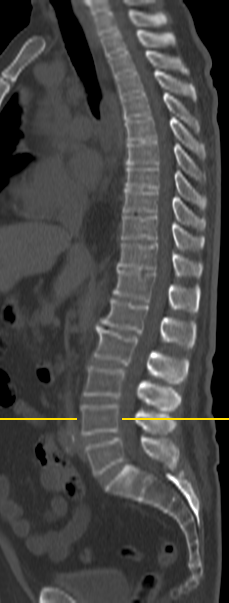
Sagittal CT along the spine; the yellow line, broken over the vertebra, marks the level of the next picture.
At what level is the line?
The line runs through the body of L4.
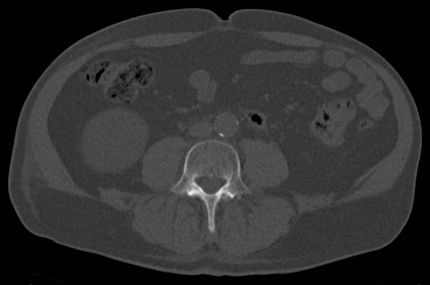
CT, axial slice, bone window.
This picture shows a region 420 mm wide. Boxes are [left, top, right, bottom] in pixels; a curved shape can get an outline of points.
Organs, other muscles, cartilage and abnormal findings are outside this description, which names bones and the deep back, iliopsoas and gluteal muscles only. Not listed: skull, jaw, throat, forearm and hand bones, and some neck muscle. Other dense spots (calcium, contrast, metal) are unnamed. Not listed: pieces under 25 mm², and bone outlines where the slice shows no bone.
L4 vertebra: [172, 141, 249, 232]. Left deep back muscles at [220, 199, 289, 254]. The right deep back muscles are at [135, 198, 205, 251]. Left psoas at [243, 141, 285, 186]. The right psoas is at [143, 138, 183, 186].